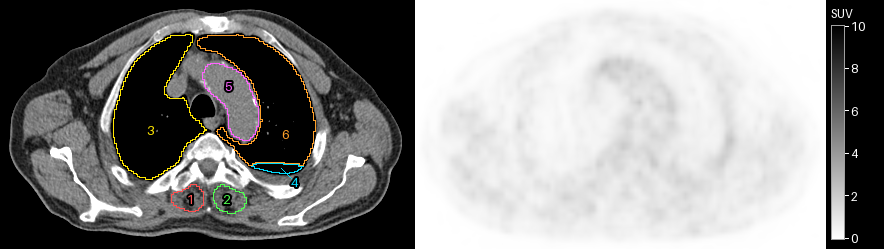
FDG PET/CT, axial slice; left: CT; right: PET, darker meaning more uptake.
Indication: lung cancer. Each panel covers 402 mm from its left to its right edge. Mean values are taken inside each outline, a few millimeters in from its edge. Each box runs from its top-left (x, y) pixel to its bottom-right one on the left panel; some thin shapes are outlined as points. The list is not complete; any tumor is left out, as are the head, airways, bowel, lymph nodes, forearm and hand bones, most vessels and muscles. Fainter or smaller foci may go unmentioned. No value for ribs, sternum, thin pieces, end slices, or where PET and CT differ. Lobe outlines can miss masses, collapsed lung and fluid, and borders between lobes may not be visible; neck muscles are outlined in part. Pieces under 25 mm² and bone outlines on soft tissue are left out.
Chest.
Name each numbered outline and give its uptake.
1: right deep back muscles, SUVmean about 0.8
2: left deep back muscles, SUVmean about 0.9
3: right upper lobe, SUVmean about 0.4
4: left lower lobe
5: aorta, SUVmean about 1.3
6: left upper lobe, SUVmean about 0.6
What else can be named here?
Left scapula: outline (350, 155) (362, 157) (364, 162) (350, 168) (342, 185) (303, 214) (303, 224) (279, 223) (282, 218) (298, 214) (338, 186) (343, 180)
Right scapula: outline (62, 147) (69, 148) (77, 178) (97, 199) (115, 208) (137, 207) (140, 213) (104, 210) (92, 220) (82, 219) (81, 215) (91, 208) (91, 201) (74, 180) (69, 165) (51, 155) (52, 148); SUVmean about 1.0
Sternum: (198, 17) to (231, 32)
Vertebrae (parts of two levels): (190, 134) to (227, 159) and (173, 163) to (201, 190) and (214, 163) to (243, 188); SUVmean about 1.5
Right ribs: outline (153, 37) (155, 42) (147, 46) (127, 67) (110, 112) (109, 126) (107, 131) (103, 131) (100, 125) (103, 109) (123, 67) and outline (186, 153) (190, 156) (190, 161) (177, 173) (170, 186) (166, 190) (148, 191) (160, 177) (180, 164) and (113, 167) to (132, 185)
Left ribs: (273, 40) to (295, 63) and (313, 134) to (324, 165) and outline (231, 150) (233, 151) (234, 157) (236, 160) (249, 172) (253, 178) (255, 178) (255, 179) (257, 181) (259, 181) (260, 183) (262, 184) (269, 184) (270, 186) (298, 186) (299, 188) (301, 188) (300, 190) (297, 191) (295, 194) (293, 194) (292, 196) (288, 196) (287, 197) (274, 197) (271, 196) (271, 195) (268, 193) (268, 191) (269, 191) (270, 189) (268, 188) (266, 185) (262, 185) (261, 183) (256, 182) (255, 180) (253, 180) (250, 178) (245, 182) (241, 175) (235, 169) (232, 168) (227, 164) (226, 159)